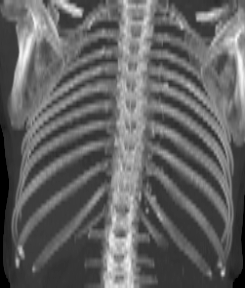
Thick-slab coronal CT projection of the posterior ribs.
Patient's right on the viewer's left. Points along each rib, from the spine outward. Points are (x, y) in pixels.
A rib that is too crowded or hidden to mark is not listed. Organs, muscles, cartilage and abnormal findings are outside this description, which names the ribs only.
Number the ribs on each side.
Right 1st rib: (87, 19)
Left 1st rib: (166, 8) (185, 22)
Left 2nd rib: (165, 20)
Right 3rd rib: (106, 33) (86, 41)
Left 3rd rib: (164, 37) (183, 46)
Right 4th rib: (103, 52) (83, 61)
Left 4th rib: (162, 53) (182, 62)
Right 5th rib: (103, 68) (81, 77) (60, 91)
Left 5th rib: (161, 71) (181, 80) (202, 97)
Right 6th rib: (102, 85) (81, 93) (60, 106)
Left 6th rib: (160, 87) (181, 97) (202, 113)
Right 7th rib: (102, 106) (81, 112) (60, 122)
Left 7th rib: (160, 106) (181, 118) (201, 132)
Right 8th rib: (101, 124) (80, 131) (59, 141)
Left 8th rib: (159, 127) (179, 142) (199, 156)
Right 9th rib: (100, 145) (78, 153) (56, 166)
Left 9th rib: (158, 151) (177, 165) (196, 180)
Right 10th rib: (97, 168) (75, 185) (52, 202)
Left 10th rib: (155, 171) (174, 192) (193, 211)
Right 11th rib: (94, 199) (71, 227) (49, 250)
Left 11th rib: (152, 203) (171, 228) (190, 251)
Right 12th rib: (91, 222)
Left 12th rib: (150, 228)